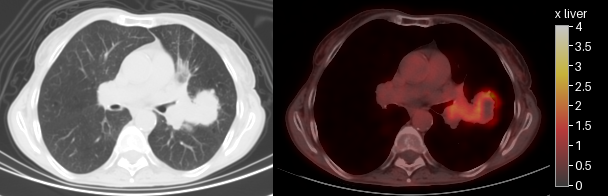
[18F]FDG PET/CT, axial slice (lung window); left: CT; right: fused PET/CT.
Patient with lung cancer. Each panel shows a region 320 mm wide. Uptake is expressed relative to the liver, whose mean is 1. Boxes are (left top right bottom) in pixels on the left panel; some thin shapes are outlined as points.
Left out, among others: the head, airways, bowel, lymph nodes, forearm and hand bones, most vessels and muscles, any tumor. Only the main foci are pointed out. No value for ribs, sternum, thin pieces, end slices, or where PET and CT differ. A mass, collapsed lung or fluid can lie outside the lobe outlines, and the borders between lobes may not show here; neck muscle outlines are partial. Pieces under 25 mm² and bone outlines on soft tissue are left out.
Thoracic level.
| Structure | Location | Uptake |
|---|---|---|
| left lower lobe | (148 115 221 170) | mean uptake 0.2 times the liver's |
| right lower lobe | (42 105 132 173) | mean uptake 0.2 times the liver's |
| left upper lobe | outline 174,23 188,27 205,40 219,54 233,80 237,95 235,115 223,141 208,129 216,128 224,118 227,103 224,95 213,85 203,86 195,93 188,82 177,80 174,60 151,30 152,27 | mean uptake 0.2 times the liver's |
| right upper lobe | (38 20 153 130) | mean uptake 0.1 times the liver's |
| aorta | (122 52 150 80) and (135 110 156 130) | mean uptake 0.7 times the liver's |
| pulmonary artery | (106 53 172 102) and (171 113 178 120) | mean uptake 0.7 times the liver's |
| left deep back muscles | (136 169 171 183) | mean uptake 0.3 times the liver's |
| right deep back muscles | (102 169 128 182) | mean uptake 0.4 times the liver's |
| left scapula | (226 113 254 154) | - |
| right scapula | (16 113 39 151) | - |
| sternum | (121 16 153 26) | - |
| vertebrae (parts of two levels) | (116 128 147 152) and (139 158 144 161) and (118 161 147 174) | - |
| right ribs | (49 42 64 64) and (32 90 38 107) and (34 121 40 141) and (101 148 118 171) and (48 156 72 177) | - |
| left ribs | (224 59 236 80) and (237 100 242 117) and (223 130 232 148) and (147 150 164 168) and (184 164 208 176) | - |
An area of increased uptake lies in the chest, left of the midline, next to the left upper lobe, covering (171 90 221 121); peak uptake 2.3 times the liver's mean.